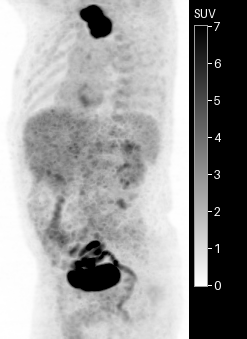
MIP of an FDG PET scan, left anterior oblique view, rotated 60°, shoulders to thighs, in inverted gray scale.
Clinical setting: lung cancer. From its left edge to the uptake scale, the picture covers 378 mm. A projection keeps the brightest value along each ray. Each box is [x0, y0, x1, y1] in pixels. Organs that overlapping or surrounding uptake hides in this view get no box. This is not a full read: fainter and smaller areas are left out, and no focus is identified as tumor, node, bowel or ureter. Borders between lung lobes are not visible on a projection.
From top to bottom:
Liver: [16, 109, 102, 206]; projected value about SUV 3.0
Spleen: [113, 109, 159, 177]; projected value about SUV 2.3
Left kidney: [110, 139, 146, 195]; peak SUV 5.4 in this picture
Right kidney: [73, 138, 106, 185]; peak SUV 4.1 in this picture
Urinary bladder: [65, 250, 134, 293]; peak above SUV 7, the top of the scale
An area of increased uptake lies in the chest, right of the midline, covering [77, 4, 113, 39]; peak above SUV 7, the top of the scale.
Further areas of uptake project over the abdomen or pelvis at [78, 240, 105, 259], [52, 205, 60, 221], [68, 245, 79, 255], [52, 173, 64, 182], [55, 232, 66, 243] and [117, 199, 126, 209]; highest among them: peak above SUV 7, the top of the scale.